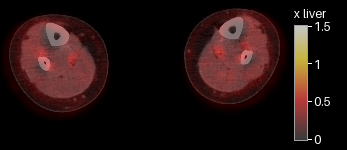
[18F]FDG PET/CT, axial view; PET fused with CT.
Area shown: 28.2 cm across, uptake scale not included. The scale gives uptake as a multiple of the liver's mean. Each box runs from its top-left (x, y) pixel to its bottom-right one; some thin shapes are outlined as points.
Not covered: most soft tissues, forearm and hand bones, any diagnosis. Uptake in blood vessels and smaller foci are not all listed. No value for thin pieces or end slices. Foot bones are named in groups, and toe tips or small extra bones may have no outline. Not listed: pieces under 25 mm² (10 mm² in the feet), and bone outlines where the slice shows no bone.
Lower legs.
Anatomy and uptake:
- Left fibula: (240, 50) to (252, 64)
- Right fibula: (38, 56) to (49, 70)
- Left tibia: (219, 17) to (243, 39); mean uptake 0.1 times the liver's
- Right tibia: (45, 22) to (69, 46); mean uptake 0.1 times the liver's